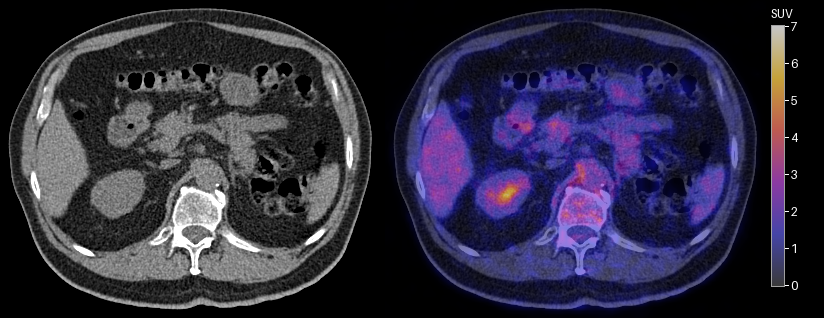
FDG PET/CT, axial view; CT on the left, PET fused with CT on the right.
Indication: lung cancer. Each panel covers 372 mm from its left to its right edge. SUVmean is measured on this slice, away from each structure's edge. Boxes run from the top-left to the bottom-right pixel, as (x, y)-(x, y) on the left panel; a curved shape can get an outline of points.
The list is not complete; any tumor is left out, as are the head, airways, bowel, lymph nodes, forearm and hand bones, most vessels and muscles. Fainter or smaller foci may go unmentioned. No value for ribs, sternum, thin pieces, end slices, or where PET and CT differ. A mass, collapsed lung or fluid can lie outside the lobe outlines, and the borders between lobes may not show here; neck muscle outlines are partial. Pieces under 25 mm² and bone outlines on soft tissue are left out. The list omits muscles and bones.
The slice passes through the abdomen.
Outlined structures:
Left adrenal gland: (229, 157)-(245, 184)
Right kidney: (90, 170)-(145, 218); SUVmean 2.8
Liver: (36, 100)-(88, 216); SUVmean 2.4
Pancreas: (216, 113)-(255, 170) and (153, 111)-(192, 149); SUVmean 2.1
Spleen: (307, 163)-(338, 222); SUVmean 1.8
Stomach: (127, 102)-(149, 116)
Aorta: (195, 159)-(221, 189); SUVmean 2.3
Inferior vena cava: (159, 159)-(177, 169)
Portal and splenic vein: outline (199, 123) (212, 125) (221, 131) (225, 139) (223, 142) (205, 130) (195, 130) (182, 135) (171, 150) (161, 150) (159, 147) (162, 140) (180, 136) (182, 131)
Increased uptake in or close to the right kidney lies at (114, 186)-(131, 201); peak SUV 6.0 in this picture.